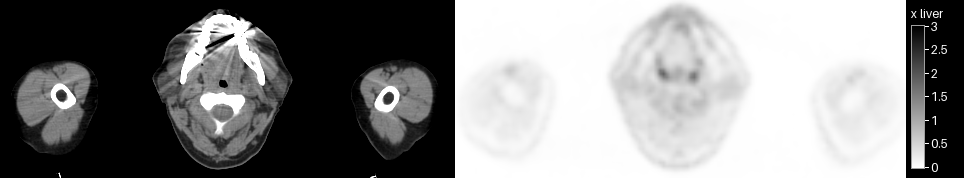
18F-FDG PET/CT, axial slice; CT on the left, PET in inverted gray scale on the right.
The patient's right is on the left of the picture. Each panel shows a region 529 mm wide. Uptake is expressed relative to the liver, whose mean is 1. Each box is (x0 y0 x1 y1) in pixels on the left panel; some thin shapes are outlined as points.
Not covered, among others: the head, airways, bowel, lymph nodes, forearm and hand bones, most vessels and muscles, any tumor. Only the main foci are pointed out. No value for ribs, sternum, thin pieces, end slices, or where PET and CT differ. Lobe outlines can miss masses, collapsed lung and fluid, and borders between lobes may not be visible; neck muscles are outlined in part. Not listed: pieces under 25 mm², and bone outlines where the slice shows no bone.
Level of the upper cervical spine.
On this slice:
- Left humerus: (375 86 398 112); mean uptake 0.2 times the liver's
- Right humerus: (51 84 75 108); mean uptake 0.1 times the liver's
- Cervical vertebra: (201 93 243 113) and (216 121 223 134)
There is a focus of increased uptake at the level of the upper neck, right of the midline, in front of the spine (peak uptake 1.8 times the liver's mean), at (204 69 212 77). There is a focus of increased uptake at the level of the upper neck, left of the midline, in front of the spine (peak uptake 1.6 times the liver's mean), at (235 73 240 79).